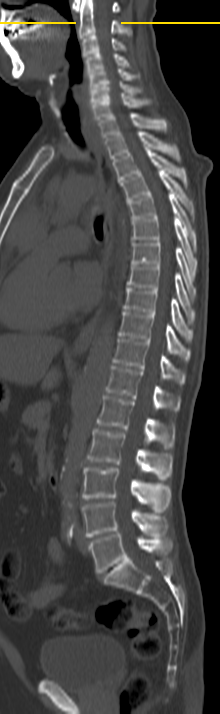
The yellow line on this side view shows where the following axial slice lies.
The line runs through the body of C2.
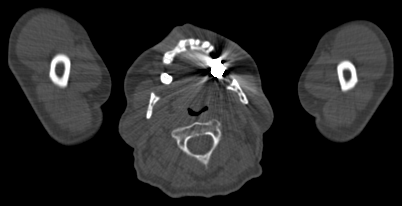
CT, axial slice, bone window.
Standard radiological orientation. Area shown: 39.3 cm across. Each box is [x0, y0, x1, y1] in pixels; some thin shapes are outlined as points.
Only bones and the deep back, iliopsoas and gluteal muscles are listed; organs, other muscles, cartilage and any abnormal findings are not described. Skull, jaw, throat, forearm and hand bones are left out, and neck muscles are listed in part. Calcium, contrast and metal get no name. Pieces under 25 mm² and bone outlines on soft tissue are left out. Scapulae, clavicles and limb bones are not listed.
| Structure | Location |
|---|---|
| C2 | [171, 120, 221, 165] |